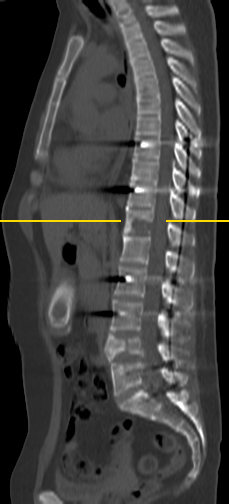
Sagittal CT along the spine; the yellow line, broken over the vertebra, marks the level of the next picture.
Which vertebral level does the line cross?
The line runs through the body of T12.
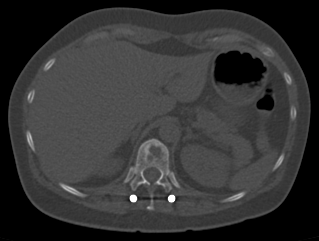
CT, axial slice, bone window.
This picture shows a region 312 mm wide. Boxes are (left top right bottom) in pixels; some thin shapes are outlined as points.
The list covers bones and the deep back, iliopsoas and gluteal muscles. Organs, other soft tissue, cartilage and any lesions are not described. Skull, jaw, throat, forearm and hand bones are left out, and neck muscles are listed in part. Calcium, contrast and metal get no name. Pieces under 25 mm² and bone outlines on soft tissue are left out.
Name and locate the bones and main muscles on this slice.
Labeled structures:
- T12 vertebra: (131 139 171 190)
- Left 7th rib: (265 48 271 55)
- Left 8th rib: (285 73 290 83)
- Left 9th rib: (291 105 296 118)
- Left 10th rib: (274 153 284 169)
- Left 11th rib: (221 191 245 201)
- Left 12th rib: (169 172 179 186)
- Right 8th rib: (44 59 54 69)
- Right 9th rib: (27 90 34 101)
- Right 10th rib: (26 130 34 150)
- Right 11th rib: (58 182 83 195)
- Right 12th rib: (125 168 134 181)
- Left deep back muscles: (157 194 211 215)
- Right deep back muscles: (97 188 145 210)